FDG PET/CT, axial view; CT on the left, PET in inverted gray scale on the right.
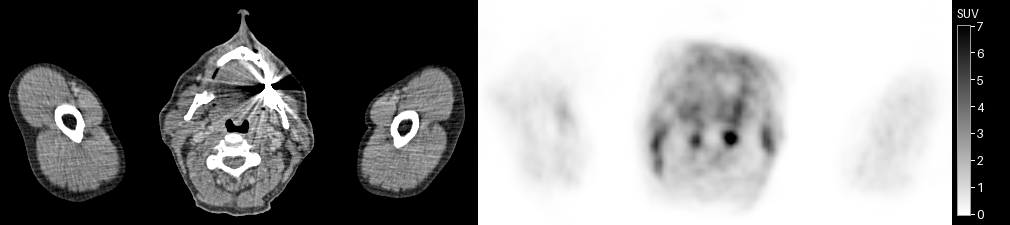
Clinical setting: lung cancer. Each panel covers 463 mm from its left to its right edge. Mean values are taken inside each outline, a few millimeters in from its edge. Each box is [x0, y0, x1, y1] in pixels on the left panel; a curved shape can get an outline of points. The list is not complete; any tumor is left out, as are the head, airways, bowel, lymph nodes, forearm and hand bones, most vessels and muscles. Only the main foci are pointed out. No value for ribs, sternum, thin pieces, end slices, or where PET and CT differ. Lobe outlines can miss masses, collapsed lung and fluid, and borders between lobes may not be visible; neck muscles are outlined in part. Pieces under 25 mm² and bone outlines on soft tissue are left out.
Level of the upper cervical spine.
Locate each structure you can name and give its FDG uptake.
| Structure | Location | Uptake |
|---|---|---|
| left humerus | [391, 110, 418, 147] | SUVmean 0.8 |
| right humerus | [55, 104, 83, 142] | SUVmean 0.6 |
| cervical vertebrae (parts of two levels) | [225, 135, 241, 142] and [206, 141, 259, 177] | - |
An area of increased uptake lies at the level of the upper neck, near the midline, in front of the spine, covering [198, 51, 279, 151]; peak above SUV 7, the top of the scale. A focus of increased uptake lies at the level of the upper neck, far right of the midline, at [172, 118, 191, 172]; peak SUV 5.8 in this picture. Focal uptake at the level of the upper neck, far left of the midline, at [283, 123, 296, 154]: peak SUV 5.3 in this picture. Focal uptake at the level of the upper neck, over 4 cm in front of the spine, at [210, 66, 214, 72]: peak SUV 3.1 in this picture. A focus of increased uptake lies at the level of the upper neck, over 4 cm in front of the spine, at [209, 81, 215, 91]; peak SUV 3.1 in this picture.